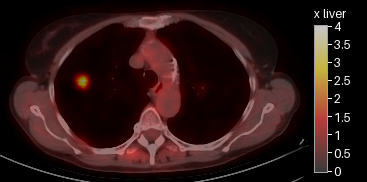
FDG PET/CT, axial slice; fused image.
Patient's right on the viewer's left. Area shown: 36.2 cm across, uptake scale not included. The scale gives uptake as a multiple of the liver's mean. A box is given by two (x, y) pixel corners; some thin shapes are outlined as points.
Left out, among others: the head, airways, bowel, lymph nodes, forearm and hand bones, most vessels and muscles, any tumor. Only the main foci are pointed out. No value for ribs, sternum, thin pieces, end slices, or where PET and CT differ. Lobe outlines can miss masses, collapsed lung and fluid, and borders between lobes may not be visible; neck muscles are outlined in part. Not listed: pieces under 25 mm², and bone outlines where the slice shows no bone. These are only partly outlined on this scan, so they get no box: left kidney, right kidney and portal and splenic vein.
The slice passes through the chest.
| Structure | Location | Uptake |
|---|---|---|
| left lower lobe | (167, 107)-(243, 143) | mean uptake 0.2 times the liver's |
| right lower lobe | (98, 146)-(110, 147) | - |
| left upper lobe | (157, 23)-(248, 107) | mean uptake 0.2 times the liver's |
| right upper lobe | (55, 25)-(149, 147) | mean uptake 0.2 times the liver's |
| aorta | (142, 41)-(174, 77) and (156, 84)-(181, 117) | mean uptake 0.8 times the liver's |
| left deep back muscles | (156, 147)-(181, 162) | mean uptake 0.7 times the liver's |
| right deep back muscles | (124, 148)-(148, 163) | - |
| left scapula | (223, 104)-(273, 150) | - |
| right scapula | (31, 106)-(79, 153) | - |
| sternum | (139, 16)-(165, 29) | - |
| vertebrae (parts of two levels) | (138, 107)-(163, 130) and (139, 136)-(147, 143) and (155, 136)-(163, 143) and (140, 141)-(163, 163) and (127, 147)-(135, 153) | mean uptake 0.8 times the liver's |
| right ribs | (59, 49)-(71, 66) and (50, 83)-(54, 101) and (58, 115)-(70, 134) and outline (136, 124) (139, 130) (138, 136) (122, 153) (96, 153) (92, 150) (110, 149) (121, 145) (133, 135) | - |
| left ribs | (235, 50)-(246, 65) and (250, 77)-(254, 90) and (242, 101)-(252, 120) and outline (164, 127) (177, 139) (193, 145) (209, 144) (230, 134) (221, 144) (212, 149) (181, 150) (164, 134) | - |
A focus of increased uptake lies in the right lung field, in or next to the right upper lobe, at (76, 75)-(88, 88); peak uptake 3.7 times the liver's mean.